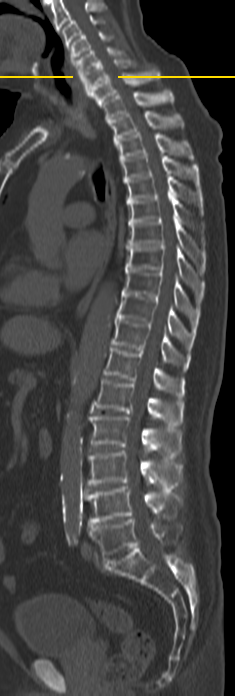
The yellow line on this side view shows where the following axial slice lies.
Level: C6.
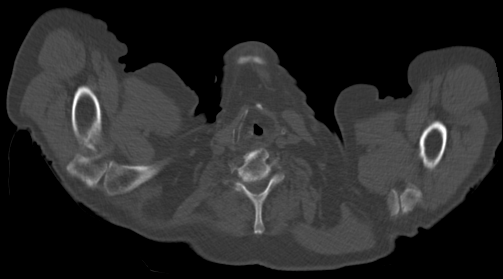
CT, axial slice, bone window.
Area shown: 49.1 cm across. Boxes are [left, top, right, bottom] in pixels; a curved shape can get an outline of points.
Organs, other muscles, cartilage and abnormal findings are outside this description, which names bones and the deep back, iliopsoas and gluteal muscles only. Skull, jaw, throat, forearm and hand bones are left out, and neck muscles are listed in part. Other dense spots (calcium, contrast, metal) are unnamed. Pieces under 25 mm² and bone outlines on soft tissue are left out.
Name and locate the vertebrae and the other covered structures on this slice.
Labeled structures:
- C6 vertebra: [229, 149, 281, 180]
- Part of C7: outline 280,172 284,177 270,187 261,204 264,230 255,233 254,203 247,194 232,188 225,180 241,183 251,194 258,195 268,186 269,180
- Left clavicle: [388, 190, 398, 214]
- Right clavicle: [104, 161, 160, 193]
- Left humerus: [418, 120, 446, 171]
- Right humerus: [72, 85, 105, 154]
- Left scapula: [399, 186, 422, 212]
- Right scapula: [67, 152, 106, 187]
- Left deep back muscles (part): [266, 194, 296, 226]
- Right deep back muscles (part): [212, 195, 250, 226]